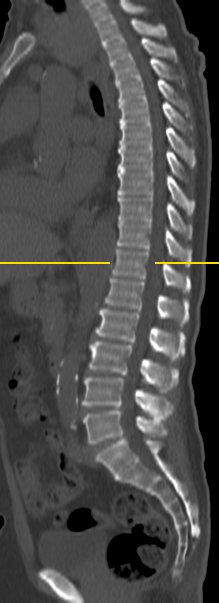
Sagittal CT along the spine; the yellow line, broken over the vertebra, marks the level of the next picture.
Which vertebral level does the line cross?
The line crosses the T12 vertebral body.
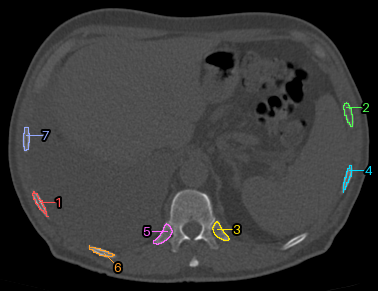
Transverse CT slice, bone window.
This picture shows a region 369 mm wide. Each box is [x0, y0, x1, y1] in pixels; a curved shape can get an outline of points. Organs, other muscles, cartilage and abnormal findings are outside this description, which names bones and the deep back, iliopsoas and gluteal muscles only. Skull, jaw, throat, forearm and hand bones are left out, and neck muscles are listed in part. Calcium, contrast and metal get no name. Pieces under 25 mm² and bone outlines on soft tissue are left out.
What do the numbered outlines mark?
1: right rib 10
2: left rib 9
3: left rib 12
4: left rib 10
5: right rib 12
6: right rib 11
7: right rib 9
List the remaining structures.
Part of T11: [190, 259, 197, 266]
T12: [169, 190, 217, 252]
Left rib 11: [284, 233, 306, 249]
Left paraspinal muscles: [200, 245, 268, 269]
Right paraspinal muscles: [129, 247, 188, 269]